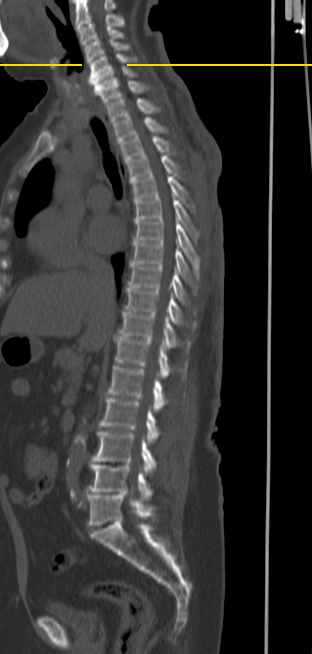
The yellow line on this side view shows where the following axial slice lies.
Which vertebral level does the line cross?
The line crosses the C5 vertebral body.
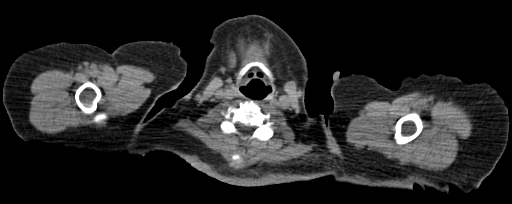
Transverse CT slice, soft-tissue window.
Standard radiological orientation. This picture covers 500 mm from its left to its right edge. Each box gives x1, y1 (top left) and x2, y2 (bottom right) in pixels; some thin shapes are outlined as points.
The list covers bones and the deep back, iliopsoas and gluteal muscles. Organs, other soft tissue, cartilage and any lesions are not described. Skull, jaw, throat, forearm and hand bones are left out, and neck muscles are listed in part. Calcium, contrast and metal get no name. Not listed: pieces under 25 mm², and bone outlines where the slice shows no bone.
| Structure | Location |
|---|---|
| C5 vertebra | x1=221 y1=104 x2=273 y2=125 and x1=254 y1=130 x2=271 y2=138 and x1=221 y1=127 x2=233 y2=132 |
| part of C6 | x1=258 y1=125 x2=270 y2=132 and x1=221 y1=122 x2=234 y2=129 |
| left humerus | x1=395 y1=113 x2=422 y2=144 |
| right humerus | x1=75 y1=82 x2=100 y2=113 |
| right scapula | x1=94 y1=114 x2=105 y2=121 |
| left deep back muscles (part) | x1=248 y1=139 x2=270 y2=160 |
| right deep back muscles (part) | x1=212 y1=133 x2=234 y2=152 |